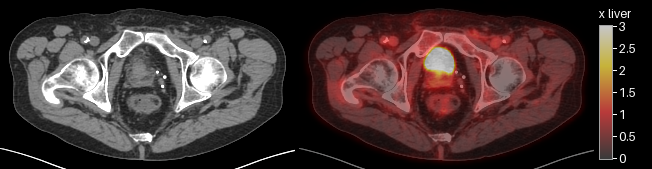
18F-FDG PET/CT, axial slice; left: CT; right: fused PET/CT.
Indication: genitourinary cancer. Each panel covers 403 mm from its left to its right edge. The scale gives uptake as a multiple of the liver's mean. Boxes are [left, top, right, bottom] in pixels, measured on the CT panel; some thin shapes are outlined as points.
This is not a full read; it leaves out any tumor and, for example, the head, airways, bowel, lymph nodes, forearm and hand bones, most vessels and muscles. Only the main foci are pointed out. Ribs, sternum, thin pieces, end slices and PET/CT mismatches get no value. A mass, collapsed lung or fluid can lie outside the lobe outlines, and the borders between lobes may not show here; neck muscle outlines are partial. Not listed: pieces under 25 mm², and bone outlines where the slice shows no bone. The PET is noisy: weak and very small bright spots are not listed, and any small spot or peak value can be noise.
Pelvic level.
[{"structure": "urinary bladder", "location": "[131, 54, 145, 67]", "uptake": "peak above 3 times the liver's mean, the top of the scale"}, {"structure": "left femoral artery", "location": "[204, 35, 211, 43]"}, {"structure": "right femoral artery", "location": "[81, 36, 88, 42]"}, {"structure": "left femoral vein", "location": "[191, 37, 202, 47]"}, {"structure": "right femoral vein", "location": "[89, 36, 98, 45]"}, {"structure": "left gluteus maximus", "location": "outline 251,102 257,103 256,110 244,121 218,127 185,144 166,150 158,150 155,147 156,141 161,136 184,120", "uptake": "mean uptake 0.3 times the liver's"}, {"structure": "right gluteus maximus", "location": "outline 38,102 54,108 74,109 104,120 123,132 128,138 129,146 125,149 115,148 84,130 54,121 39,110 36,106", "uptake": "mean uptake 0.3 times the liver's"}, {"structure": "left gluteus medius", "location": "[229, 80, 255, 105]", "uptake": "mean uptake 0.5 times the liver's"}, {"structure": "right gluteus medius", "location": "[35, 78, 38, 82]"}, {"structure": "left gluteus minimus", "location": "[221, 72, 238, 97]"}, {"structure": "left iliopsoas", "location": "[204, 38, 231, 56]", "uptake": "mean uptake 0.5 times the liver's"}, {"structure": "right iliopsoas", "location": "[61, 41, 83, 58]", "uptake": "mean uptake 0.5 times the liver's"}, {"structure": "left hip bone", "location": "outline 147,33 164,33 173,44 198,56 198,60 187,67 186,76 189,82 209,91 208,97 176,111 182,94 180,63 175,57 161,53 156,47 147,44 145,42", "uptake": "mean uptake 0.7 times the liver's"}, {"structure": "right hip bone", "location": "outline 125,29 141,33 142,42 122,57 116,55 114,51 111,51 107,57 107,96 110,108 109,111 105,111 86,99 84,94 102,79 103,71 99,58 118,42", "uptake": "mean uptake 0.6 times the liver's"}, {"structure": "coccyx or lowest sacrum", "location": "[133, 132, 152, 140]"}, {"structure": "left femur", "location": "[190, 57, 226, 92]", "uptake": "mean uptake 0.2 times the liver's"}, {"structure": "right femur", "location": "[41, 58, 98, 104]", "uptake": "mean uptake 0.3 times the liver's"}]
Increased uptake in or close to the urinary bladder lies at [125, 47, 155, 73]; peak above 3 times the liver's mean, the top of the scale. The bladder's uptake reaches beyond its CT outline.